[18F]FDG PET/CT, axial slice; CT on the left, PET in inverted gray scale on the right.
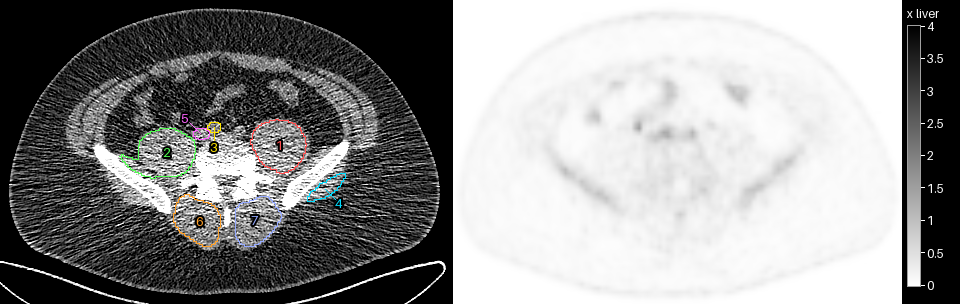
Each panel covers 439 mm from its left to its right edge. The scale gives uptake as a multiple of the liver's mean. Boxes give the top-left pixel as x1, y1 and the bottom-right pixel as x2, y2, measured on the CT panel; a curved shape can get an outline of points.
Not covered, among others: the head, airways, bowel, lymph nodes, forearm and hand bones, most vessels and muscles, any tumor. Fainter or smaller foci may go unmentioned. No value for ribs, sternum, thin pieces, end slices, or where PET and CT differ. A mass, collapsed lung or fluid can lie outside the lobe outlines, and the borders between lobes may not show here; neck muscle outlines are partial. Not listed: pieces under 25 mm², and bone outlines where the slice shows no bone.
Lower abdomen, at the iliac crests.
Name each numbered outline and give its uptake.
1: left psoas, mean uptake 0.2 times the liver's
2: right iliopsoas, mean uptake 0.2 times the liver's
3: right common iliac artery
4: left gluteus medius, mean uptake 0.2 times the liver's
5: right common iliac vein
6: right deep back muscles, mean uptake 0.2 times the liver's
7: left deep back muscles, mean uptake 0.2 times the liver's
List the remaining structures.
Left common iliac artery: x1=235 y1=125 x2=244 y2=136
Left common iliac vein: x1=212 y1=131 x2=229 y2=136
Right gluteus medius: x1=104 y1=174 x2=146 y2=207; mean uptake 0.3 times the liver's
Left ilium: outline 344,140 348,142 348,149 334,169 313,184 294,206 285,209 282,199 289,183 314,167; mean uptake 0.6 times the liver's
Right ilium: outline 96,143 114,154 133,173 158,185 168,196 169,212 161,212 146,196 110,172 95,155 93,147; mean uptake 0.5 times the liver's
Vertebrae (parts of two levels): outline 201,156 224,165 235,165 233,160 252,156 254,169 251,172 272,181 256,181 254,189 257,193 250,195 238,186 244,176 240,173 207,173 215,186 210,186 198,198 195,182 188,186 181,183 182,180 202,178 204,174 196,166 and x1=202 y1=188 x2=220 y2=201 and x1=233 y1=188 x2=249 y2=199 and x1=224 y1=207 x2=229 y2=226